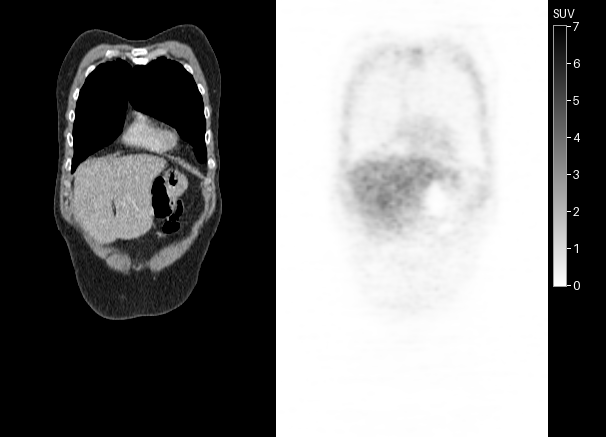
[18F]FDG PET/CT, coronal reformat; CT on the left, PET in inverted gray scale on the right.
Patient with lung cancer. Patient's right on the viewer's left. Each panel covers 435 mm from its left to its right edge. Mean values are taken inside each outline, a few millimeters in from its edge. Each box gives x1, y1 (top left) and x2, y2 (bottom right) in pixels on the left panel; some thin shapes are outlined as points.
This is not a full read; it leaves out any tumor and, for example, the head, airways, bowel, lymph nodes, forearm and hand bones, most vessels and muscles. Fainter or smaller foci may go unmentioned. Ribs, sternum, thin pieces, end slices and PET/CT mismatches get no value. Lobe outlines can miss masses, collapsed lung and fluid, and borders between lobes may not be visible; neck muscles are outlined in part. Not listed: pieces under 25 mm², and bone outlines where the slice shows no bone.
The plane lies in the front part of the trunk.
Structures:
Liver: x1=73 y1=154 x2=165 y2=243; SUVmean about 2.1
Left lower lobe: x1=193 y1=141 x2=206 y2=160
Right lower lobe: x1=71 y1=158 x2=83 y2=168
Right middle lobe: x1=73 y1=109 x2=124 y2=158; SUVmean about 0.3, well below the liver
Left upper lobe: x1=127 y1=58 x2=205 y2=145; SUVmean about 0.3, well below the liver
Right upper lobe: x1=76 y1=60 x2=130 y2=110; SUVmean about 0.3, well below the liver
Stomach: x1=148 y1=169 x2=187 y2=217; SUVmean about 0.6, well below the liver
Myocardium: x1=163 y1=128 x2=180 y2=149
Right ventricle: x1=122 y1=113 x2=167 y2=153; SUVmean about 1.1, below the liver
Sternum: x1=132 y1=49 x2=147 y2=63
Right ribs: x1=85 y1=66 x2=94 y2=76 and x1=73 y1=90 x2=78 y2=98 and x1=68 y1=111 x2=73 y2=121 and x1=66 y1=133 x2=72 y2=145 and x1=66 y1=159 x2=70 y2=170
Left ribs: x1=184 y1=66 x2=192 y2=72 and x1=198 y1=84 x2=203 y2=93 and x1=204 y1=107 x2=208 y2=117 and x1=205 y1=131 x2=208 y2=143 and x1=209 y1=159 x2=213 y2=166